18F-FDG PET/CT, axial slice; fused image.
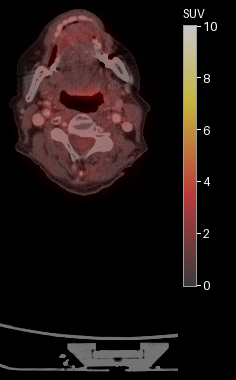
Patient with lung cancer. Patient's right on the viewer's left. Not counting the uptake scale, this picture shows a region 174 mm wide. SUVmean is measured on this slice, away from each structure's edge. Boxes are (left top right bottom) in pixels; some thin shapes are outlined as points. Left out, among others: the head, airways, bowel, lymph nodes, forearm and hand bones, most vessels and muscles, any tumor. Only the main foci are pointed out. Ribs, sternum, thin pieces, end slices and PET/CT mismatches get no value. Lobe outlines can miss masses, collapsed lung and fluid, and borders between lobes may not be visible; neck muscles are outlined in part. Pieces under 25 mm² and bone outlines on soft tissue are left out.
Level of the middle cervical spine.
| Structure | Location |
|---|---|
| cervical vertebrae (parts of two levels) | (70 114 91 126) and (52 117 59 123) and (69 122 113 156) and (51 129 79 160) |